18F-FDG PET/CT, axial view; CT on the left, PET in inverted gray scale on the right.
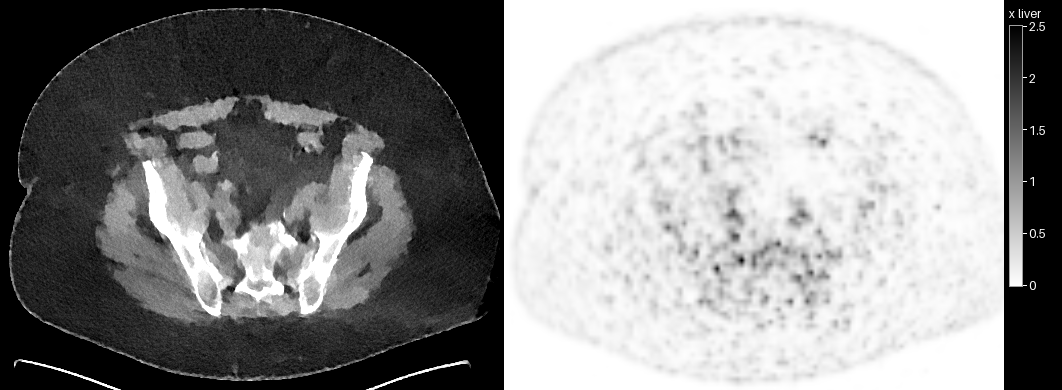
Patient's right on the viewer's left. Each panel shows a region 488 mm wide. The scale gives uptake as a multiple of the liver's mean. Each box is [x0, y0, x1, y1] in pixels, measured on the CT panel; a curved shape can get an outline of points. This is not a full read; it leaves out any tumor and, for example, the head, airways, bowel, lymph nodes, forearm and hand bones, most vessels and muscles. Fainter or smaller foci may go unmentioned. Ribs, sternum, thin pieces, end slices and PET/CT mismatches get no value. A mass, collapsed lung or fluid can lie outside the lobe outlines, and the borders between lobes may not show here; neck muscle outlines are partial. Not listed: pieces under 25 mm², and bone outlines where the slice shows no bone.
The slice passes through the pelvis.
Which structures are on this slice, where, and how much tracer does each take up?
The left iliac artery is at [293, 182, 302, 192]. Right iliac artery: [212, 193, 224, 202]. Left iliac vein at [286, 200, 302, 219]. Right iliac vein, [214, 202, 231, 221], mean uptake 0.8 times the liver's. Left deep back muscles, [265, 294, 295, 313], mean uptake 0.4 times the liver's. The right deep back muscles are at [225, 293, 251, 316], mean uptake 0.4 times the liver's. The left gluteus maximus is at [326, 269, 385, 309], mean uptake 0.1 times the liver's. The right gluteus maximus is at [112, 269, 196, 319], mean uptake 0.2 times the liver's. Left gluteus medius [331, 180, 408, 281]: mean uptake 0.2 times the liver's. The right gluteus medius is at outline 122,186 127,189 127,213 136,230 175,259 184,269 187,281 172,281 150,270 123,264 105,252 102,239 106,208 112,193, mean uptake 0.2 times the liver's. Left gluteus minimus, [366, 166, 384, 218], mean uptake 0.3 times the liver's. Right gluteus minimus, [129, 173, 158, 238], mean uptake 0.1 times the liver's. Left iliopsoas, [297, 149, 361, 233], mean uptake 0.2 times the liver's. Right iliopsoas [157, 160, 208, 233]: mean uptake 0.2 times the liver's. The left ilium is at outline 364,153 371,158 363,190 365,215 340,247 323,285 319,306 312,312 303,313 298,300 300,285 320,246 318,236 332,233 346,221 353,178, mean uptake 0.5 times the liver's. Right ilium outline 146,161 150,161 162,184 166,215 183,235 199,239 200,257 219,287 219,315 212,315 201,306 177,250 152,221 143,166: mean uptake 0.5 times the liver's. The sacrum is at [200, 224, 315, 300], mean uptake 0.7 times the liver's.